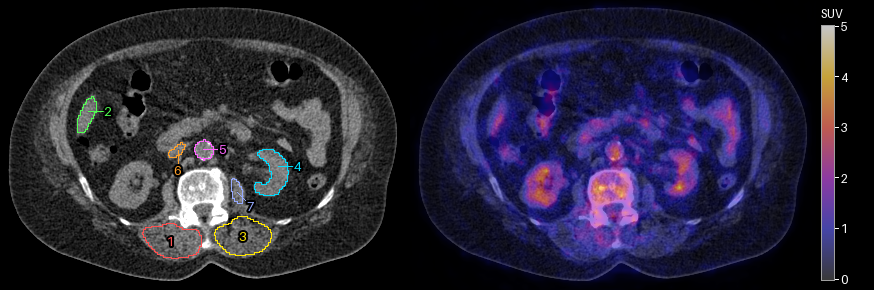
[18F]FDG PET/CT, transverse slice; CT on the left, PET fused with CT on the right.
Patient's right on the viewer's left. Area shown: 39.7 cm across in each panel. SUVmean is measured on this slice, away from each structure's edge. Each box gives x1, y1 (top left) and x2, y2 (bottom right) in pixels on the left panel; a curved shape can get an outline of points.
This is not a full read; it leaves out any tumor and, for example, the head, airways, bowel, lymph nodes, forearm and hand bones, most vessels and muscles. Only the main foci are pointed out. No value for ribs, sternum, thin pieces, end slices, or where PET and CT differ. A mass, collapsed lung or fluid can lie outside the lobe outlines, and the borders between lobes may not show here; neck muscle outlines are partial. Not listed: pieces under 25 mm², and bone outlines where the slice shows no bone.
Abdomen.
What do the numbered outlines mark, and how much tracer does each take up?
1: right deep back muscles, SUVmean 1.1
2: liver
3: left deep back muscles, SUVmean 0.7
4: left kidney, SUVmean 2.1
5: aorta, SUVmean 2.4
6: inferior vena cava
7: left psoas
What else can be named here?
Right kidney: x1=109 y1=161 x2=154 y2=208; SUVmean 2.2
Pancreas: x1=171 y1=118 x2=207 y2=135; SUVmean 1.6
Right psoas: x1=162 y1=181 x2=176 y2=211
Vertebrae (parts of two levels): x1=169 y1=169 x2=228 y2=226 and x1=210 y1=217 x2=222 y2=225 and x1=189 y1=218 x2=195 y2=223 and x1=203 y1=241 x2=208 y2=246; SUVmean 2.5
Right ribs: x1=80 y1=176 x2=91 y2=197 and x1=120 y1=218 x2=128 y2=223
Left ribs: x1=319 y1=187 x2=333 y2=206 and x1=277 y1=218 x2=290 y2=223